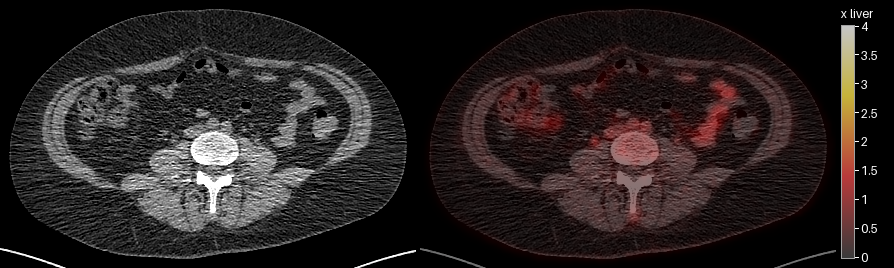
PET/CT with FDG, axial view; CT on the left, PET fused with CT on the right.
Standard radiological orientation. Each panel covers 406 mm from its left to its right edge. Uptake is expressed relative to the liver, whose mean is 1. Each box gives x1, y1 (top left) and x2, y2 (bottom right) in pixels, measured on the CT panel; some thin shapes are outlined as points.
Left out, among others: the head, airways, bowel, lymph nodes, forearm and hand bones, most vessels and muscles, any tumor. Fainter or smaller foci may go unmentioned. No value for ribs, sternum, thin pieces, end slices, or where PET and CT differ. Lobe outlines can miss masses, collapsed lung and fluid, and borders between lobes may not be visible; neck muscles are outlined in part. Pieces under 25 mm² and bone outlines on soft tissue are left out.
The slice passes through the abdomen.
Left common iliac artery: x1=222 y1=120 x2=231 y2=130. Right common iliac artery at x1=206 y1=117 x2=219 y2=128. Inferior vena cava at x1=192 y1=127 x2=202 y2=133. Left deep back muscles x1=220 y1=180 x2=285 y2=225: mean uptake 0.2 times the liver's. Right deep back muscles x1=142 y1=183 x2=207 y2=230: mean uptake 0.2 times the liver's. Left psoas, x1=238 y1=138 x2=274 y2=171, mean uptake 0.3 times the liver's. Right psoas x1=151 y1=141 x2=188 y2=174: mean uptake 0.3 times the liver's. Vertebra, x1=191 y1=132 x2=237 y2=164 and outline 198,172 214,183 230,175 230,184 222,185 217,191 214,198 214,211 211,211 209,189 197,182, mean uptake 0.7 times the liver's.